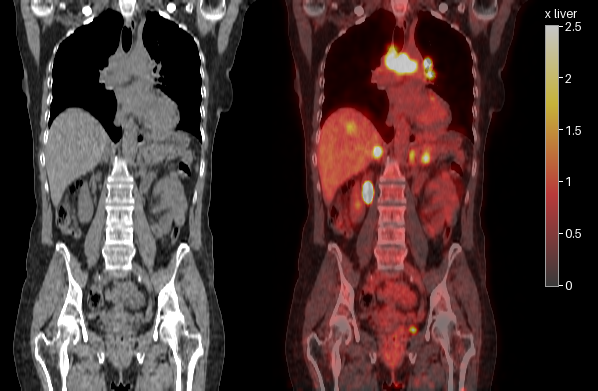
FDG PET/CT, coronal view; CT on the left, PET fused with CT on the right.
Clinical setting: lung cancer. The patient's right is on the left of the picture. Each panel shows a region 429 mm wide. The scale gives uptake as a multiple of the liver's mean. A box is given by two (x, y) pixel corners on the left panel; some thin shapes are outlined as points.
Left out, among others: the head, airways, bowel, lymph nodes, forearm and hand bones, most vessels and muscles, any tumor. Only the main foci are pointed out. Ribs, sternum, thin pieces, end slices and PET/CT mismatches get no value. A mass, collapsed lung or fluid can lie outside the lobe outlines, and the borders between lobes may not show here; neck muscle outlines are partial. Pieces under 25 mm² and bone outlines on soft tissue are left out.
The plane lies in the middle of the trunk.
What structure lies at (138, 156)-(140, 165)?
Left adrenal gland.
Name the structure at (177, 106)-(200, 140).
Left lower lobe, mean uptake 0.2 times the liver's.
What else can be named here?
Right ribs: (84, 19)-(91, 24) and (67, 31)-(72, 37) and (53, 47)-(57, 52) and (49, 63)-(52, 71) and (48, 78)-(51, 87) and (48, 94)-(51, 102) and (45, 113)-(49, 121) and (44, 131)-(47, 143) and (40, 153)-(44, 165) and (45, 181)-(47, 190)
Left gluteus medius: (180, 253)-(205, 327); mean uptake 0.3 times the liver's
Left iliopsoas: (152, 260)-(173, 290); mean uptake 0.3 times the liver's
Right ilium and acetabulum: outline (56, 244) (64, 244) (66, 247) (69, 253) (69, 268) (72, 277) (81, 291) (80, 312) (86, 332) (86, 340) (83, 340) (81, 332) (73, 324) (59, 324) (59, 316) (69, 290) (69, 278) (64, 256) (56, 249); mean uptake 0.5 times the liver's
Left clavicle: (167, 3)-(174, 12)
Stomach: (141, 131)-(189, 159); mean uptake 0.7 times the liver's; in or next to it: peak above 2.5 times the liver's mean, the top of the scale
Vertebrae (parts of 7 levels): (119, 0)-(135, 2) and (120, 3)-(133, 15) and (108, 163)-(131, 180) and (106, 185)-(133, 202) and (106, 206)-(132, 224) and (105, 225)-(132, 246) and (103, 247)-(134, 268); mean uptake 0.7 times the liver's
Left inferior pubic (ischiopubic) ramus: (135, 353)-(143, 362)
Left psoas: (134, 188)-(154, 268); mean uptake 0.2 times the liver's
Myocardium: outline (156, 97) (167, 97) (168, 100) (172, 100) (175, 103) (178, 121) (171, 130) (149, 130) (148, 127) (144, 127) (141, 124) (140, 119) (144, 119) (145, 122) (148, 122) (149, 125) (154, 125) (155, 128) (165, 128) (166, 125) (170, 125) (173, 121) (174, 116) (171, 106) (167, 102) (160, 102)
Left scapula: (187, 3)-(192, 12)
Left femur: (160, 319)-(202, 390); mean uptake 0.3 times the liver's
Aorta: (122, 122)-(137, 165) and (131, 50)-(148, 62); mean uptake 0.7 times the liver's
Left ilium and acetabulum: outline (180, 244) (186, 244) (189, 247) (188, 252) (185, 253) (178, 266) (173, 282) (178, 309) (183, 316) (183, 321) (167, 321) (166, 324) (158, 328) (157, 337) (154, 340) (153, 335) (159, 309) (158, 297) (160, 291) (171, 281) (174, 274) (176, 253); mean uptake 0.4 times the liver's
Right humerus: (31, 0)-(52, 15); mean uptake 0.1 times the liver's
Right gluteus medius: (34, 250)-(63, 334); mean uptake 0.3 times the liver's
Left ribs: (160, 13)-(168, 18) and (179, 25)-(186, 30) and (194, 38)-(198, 46) and (199, 53)-(203, 62) and (200, 69)-(203, 77) and (201, 88)-(205, 96) and (200, 106)-(204, 118) and (201, 128)-(204, 140) and (200, 160)-(203, 174) and (194, 194)-(196, 199)
Right femur: (35, 319)-(79, 390); mean uptake 0.3 times the liver's
Liver: (46, 109)-(109, 205); mean uptake on this slice 1.0 times the whole liver's mean
Left gluteus minimus: outline (177, 282) (181, 285) (187, 309) (195, 325) (195, 331) (191, 331) (187, 324) (187, 319) (182, 315) (175, 290)
Right adrenal gland: (100, 153)-(107, 162)
Right psoas: (84, 191)-(104, 262); mean uptake 0.3 times the liver's
Pancreas: (147, 156)-(163, 162); no mean, as the focus overlaps it
Right iliopsoas: (70, 256)-(85, 287)
Left iliac vein: outline (133, 263) (137, 263) (147, 275) (151, 285) (150, 293) (144, 287) (141, 278) (138, 277) (137, 274) (134, 274) (132, 268); mean uptake 0.6 times the liver's
Left upper lobe: (144, 13)-(200, 108); mean uptake 0.1 times the liver's
Inferior vena cava: (114, 113)-(123, 124) and (105, 150)-(109, 155)
Right clavicle: (83, 6)-(90, 15)
Right inferior pubic (ischiopubic) ramus: (97, 353)-(104, 362)
Left ventricle: (143, 100)-(173, 127); mean uptake 0.8 times the liver's
Right middle lobe: (67, 75)-(106, 99)
Left atrium: (117, 84)-(154, 115); mean uptake 0.7 times the liver's
Left humerus: (200, 0)-(224, 21); mean uptake 0.1 times the liver's
Right gluteus minimus: outline (63, 291) (66, 291) (66, 296) (63, 300) (61, 312) (55, 322) (55, 327) (51, 327) (50, 331) (45, 331) (45, 328) (48, 327) (53, 318) (53, 313) (55, 312)
Right lower lobe: (48, 78)-(115, 124) and (113, 135)-(118, 137); mean uptake 0.2 times the liver's
Right upper lobe: (53, 13)-(122, 80); mean uptake 0.2 times the liver's
Pulmonary artery: (105, 75)-(126, 80) and (138, 66)-(149, 74)
Right kidney: (78, 185)-(93, 221)
On PET there is increased uptake at (90, 181)-(101, 202), in or next to the right kidney (peak above 2.5 times the liver's mean, the top of the scale).
There is a focus of increased uptake in the chest, near the midline, next to the aorta and the pulmonary artery (peak above 2.5 times the liver's mean, the top of the scale), at (113, 47)-(145, 74). Focal uptake in the chest, left of the midline, next to the left upper lobe, at (151, 56)-(162, 80): peak above 2.5 times the liver's mean, the top of the scale. There is a focus of increased uptake at the edge of the inferior vena cava (peak above 2.5 times the liver's mean, the top of the scale), at (102, 147)-(109, 155). There is a focus of increased uptake over the pancreas (peak above 2.5 times the liver's mean, the top of the scale), at (151, 156)-(156, 162).
There is also increased uptake at (139, 328)-(143, 331) (peak above 2.5 times the liver's mean, the top of the scale).